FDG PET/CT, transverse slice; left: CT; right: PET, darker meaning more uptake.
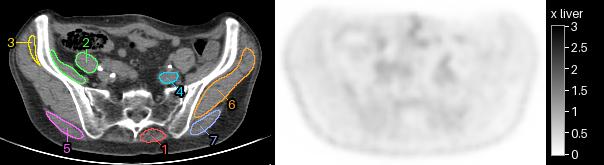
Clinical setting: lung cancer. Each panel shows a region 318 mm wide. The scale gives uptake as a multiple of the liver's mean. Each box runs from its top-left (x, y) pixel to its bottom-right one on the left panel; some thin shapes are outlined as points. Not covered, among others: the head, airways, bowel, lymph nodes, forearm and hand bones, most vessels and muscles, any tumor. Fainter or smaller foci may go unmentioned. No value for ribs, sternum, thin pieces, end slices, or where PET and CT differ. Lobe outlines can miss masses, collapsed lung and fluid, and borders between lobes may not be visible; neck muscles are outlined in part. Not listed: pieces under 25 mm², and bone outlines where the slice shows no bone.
Pelvis.
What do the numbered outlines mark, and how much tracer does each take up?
1: left deep back muscles, mean uptake 0.3 times the liver's
2: right psoas and iliacus, mean uptake 0.3 times the liver's
3: right gluteus minimus
4: left iliac vein
5: right gluteus maximus, mean uptake 0.3 times the liver's
6: left gluteus medius, mean uptake 0.3 times the liver's
7: left gluteus maximus, mean uptake 0.2 times the liver's
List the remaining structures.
Left iliac artery: (166, 57) to (177, 65)
Right iliac artery: (98, 63) to (105, 70)
Right iliac vein: (98, 71) to (108, 79)
Right deep back muscles: (106, 128) to (130, 142); mean uptake 0.4 times the liver's
Right gluteus medius: outline (21, 54) (66, 93) (76, 111) (74, 120) (61, 116) (41, 98) (21, 69); mean uptake 0.3 times the liver's
Left psoas: (171, 49) to (193, 71); mean uptake 0.3 times the liver's
Left iliacus: (189, 63) to (218, 81)
Left ilium: outline (229, 19) (238, 23) (234, 59) (226, 70) (202, 89) (187, 129) (180, 136) (174, 137) (169, 127) (182, 107) (188, 92) (187, 87) (208, 76) (224, 58) (227, 45) (226, 22); mean uptake 0.4 times the liver's
Right ilium: outline (43, 15) (47, 19) (49, 55) (64, 75) (85, 88) (84, 94) (101, 132) (96, 138) (89, 136) (83, 129) (69, 89) (38, 58) (34, 21); mean uptake 0.5 times the liver's
Sacrum: (86, 86) to (186, 136); mean uptake 0.5 times the liver's